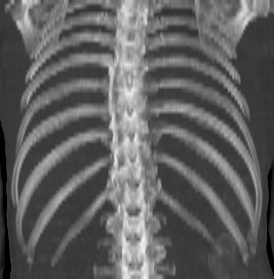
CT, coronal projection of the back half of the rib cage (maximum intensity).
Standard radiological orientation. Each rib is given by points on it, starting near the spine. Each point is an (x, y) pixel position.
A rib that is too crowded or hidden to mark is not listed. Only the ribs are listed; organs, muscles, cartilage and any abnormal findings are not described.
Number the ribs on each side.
Right 4th rib: (107, 3) (86, 3)
Left 4th rib: (165, 4) (186, 3)
Right 5th rib: (103, 20) (83, 20) (62, 28)
Left 5th rib: (161, 22) (183, 20)
Right 6th rib: (100, 39) (80, 37) (58, 47)
Left 6th rib: (158, 41) (179, 39) (198, 46)
Right 7th rib: (99, 60) (78, 60) (57, 68)
Left 7th rib: (157, 64) (178, 60) (198, 65)
Right 8th rib: (98, 85) (77, 85) (57, 93)
Left 8th rib: (156, 85) (177, 85) (198, 89)
Right 9th rib: (99, 110) (79, 112) (58, 120)
Left 9th rib: (157, 105) (178, 106) (200, 116)
Right 10th rib: (101, 133) (81, 139) (61, 151)
Left 10th rib: (159, 128) (180, 134) (202, 147)
Right 11th rib: (103, 162) (83, 176) (63, 193)
Left 11th rib: (161, 158) (183, 169) (204, 188)
Right 12th rib: (105, 195) (84, 219) (63, 243)
Left 12th rib: (163, 195) (184, 214) (204, 232)